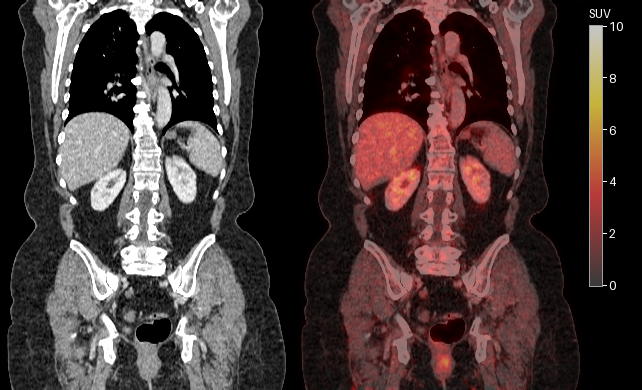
18F-FDG PET/CT, coronal view; left: CT; right: fused PET/CT.
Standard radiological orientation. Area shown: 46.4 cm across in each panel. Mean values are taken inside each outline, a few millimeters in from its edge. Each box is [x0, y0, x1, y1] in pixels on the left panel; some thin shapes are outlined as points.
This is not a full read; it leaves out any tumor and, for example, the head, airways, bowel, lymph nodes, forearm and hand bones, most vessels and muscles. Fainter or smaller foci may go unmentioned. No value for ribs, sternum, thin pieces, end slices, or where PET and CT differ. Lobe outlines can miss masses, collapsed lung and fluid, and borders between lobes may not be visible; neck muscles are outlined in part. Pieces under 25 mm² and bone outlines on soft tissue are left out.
The plane lies in the back part of the trunk.
Left kidney, [165, 154, 195, 201], SUVmean about 3.3. Right kidney, [91, 169, 125, 209], SUVmean about 3.6. Liver [60, 112, 128, 190]: SUVmean about 3.3. Left lower lobe, [162, 64, 216, 132], SUVmean about 0.6. Right lower lobe [65, 52, 136, 130]: SUVmean about 0.7. The left upper lobe is at [146, 13, 208, 68], SUVmean about 0.5. Right upper lobe, [72, 9, 137, 72], SUVmean about 0.5. Spleen [175, 122, 221, 175]: SUVmean about 2.1. The stomach is at [168, 131, 174, 136]. Aorta, [156, 86, 171, 126] and [150, 32, 165, 57], SUVmean about 2.0. The pulmonary artery is at [163, 54, 176, 72]. The left gluteus maximus is at [206, 291, 243, 389], SUVmean about 1.0. Right gluteus maximus outline 53,292 56,292 59,296 66,316 73,321 72,327 66,334 66,342 72,351 78,352 75,357 80,364 86,381 85,389 69,389 71,379 67,362 60,355 59,337 53,329 48,310 49,298: SUVmean about 1.2. The left gluteus medius is at [198, 244, 235, 308], SUVmean about 1.2. The right gluteus medius is at [55, 249, 89, 310], SUVmean about 1.2. Left psoas: [161, 182, 169, 211]. Right psoas at [120, 180, 131, 213]. Right iliacus at [95, 257, 99, 261]. The left ilium is at outline 208,234 214,234 214,241 202,251 195,270 193,291 186,297 176,291 179,286 180,272 194,249, SUVmean about 1.6. The left hip bone is at [175, 317, 195, 361], SUVmean about 1.1. Right ilium outline 71,240 80,242 90,253 96,265 104,270 106,284 111,291 103,299 96,297 93,291 92,276 81,255 70,246: SUVmean about 1.6. Right hip bone [98, 317, 116, 363]: SUVmean about 0.9. The sacrum is at [124, 262, 164, 275] and [167, 266, 179, 290] and [107, 272, 118, 290], SUVmean about 2.0. The left clavicle is at [186, 0, 197, 6]. Right clavicle at [86, 0, 95, 3]. Left humerus [214, 0, 238, 20]: SUVmean about 0.6. Right humerus at [49, 0, 63, 12]. The left scapula is at outline 210,7 213,7 217,17 221,17 226,21 224,53 229,75 229,98 227,104 225,104 224,95 222,56 217,37 209,20 208,11 and [194, 0, 203, 12], SUVmean about 1.2. Right scapula, outline 79,0 85,0 87,6 83,12 79,12 76,15 67,32 59,69 57,95 54,102 51,95 52,73 59,29 56,15 65,4 77,4, SUVmean about 1.2. Vertebrae (parts of 16 levels) [128, 0, 152, 6] and [154, 0, 161, 3] and [130, 6, 150, 20] and [134, 19, 146, 31] and [138, 32, 142, 33] and [137, 77, 139, 80] and [135, 79, 139, 85] and [137, 94, 144, 98] and [134, 101, 148, 108] and [133, 109, 151, 121] and [134, 122, 153, 136] and [135, 137, 160, 151] and [133, 154, 160, 170] and [134, 172, 158, 188] and [133, 191, 138, 201] and [152, 193, 157, 203] and [125, 208, 139, 222] and [147, 208, 163, 224] and [125, 225, 137, 239] and [147, 225, 165, 239] and [120, 246, 166, 261]: SUVmean about 2.5. Right ribs: [100, 7, 118, 14] and [82, 24, 89, 31] and [74, 45, 78, 51] and [69, 64, 72, 70] and [65, 79, 69, 85] and [65, 94, 68, 102] and [62, 109, 67, 119] and [58, 131, 64, 141] and [56, 154, 59, 164] and [60, 178, 64, 186] and [70, 195, 75, 203]. Left ribs: [153, 7, 158, 12] and [166, 9, 181, 16] and [194, 28, 200, 35] and [203, 47, 207, 53] and [208, 62, 212, 68] and [211, 77, 215, 83] and [212, 90, 216, 98] and [213, 105, 218, 115] and [217, 124, 221, 134] and [222, 146, 225, 156] and [220, 169, 224, 177] and [213, 189, 216, 198].
On PET there is increased uptake at [181, 178, 182, 181], in or next to the left kidney (peak SUV 4.9 in this picture). Increased uptake in or close to the right kidney lies at [104, 191, 108, 192] and [115, 172, 119, 179]; brightest of these: peak SUV 5.8 in this picture.
There is also increased uptake at [150, 360, 153, 365] (peak SUV 5.3 in this picture), outside the named organs.